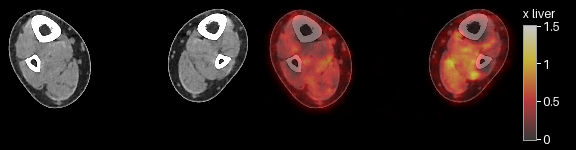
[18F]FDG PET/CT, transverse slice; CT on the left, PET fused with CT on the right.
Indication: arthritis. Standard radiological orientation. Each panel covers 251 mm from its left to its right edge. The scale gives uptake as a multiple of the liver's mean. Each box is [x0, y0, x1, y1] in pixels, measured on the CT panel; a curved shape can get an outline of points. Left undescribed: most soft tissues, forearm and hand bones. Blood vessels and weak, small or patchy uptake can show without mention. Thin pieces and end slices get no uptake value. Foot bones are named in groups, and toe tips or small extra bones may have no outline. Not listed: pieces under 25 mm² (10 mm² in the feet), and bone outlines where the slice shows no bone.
The slice passes through the lower legs.
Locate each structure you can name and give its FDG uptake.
The left fibula is at [215, 54, 230, 69]. The right fibula is at [25, 54, 41, 72]. Left tibia, [197, 13, 227, 40], mean uptake 0.1 times the liver's. Right tibia [31, 14, 61, 43]: mean uptake 0.1 times the liver's.
A focus of increased uptake lies in the left lower leg, next to the left fibula, at [205, 59, 217, 78]; peak uptake 1.2 times the liver's mean. Blood vessels and other physiologic uptake can look like this, as can disease.